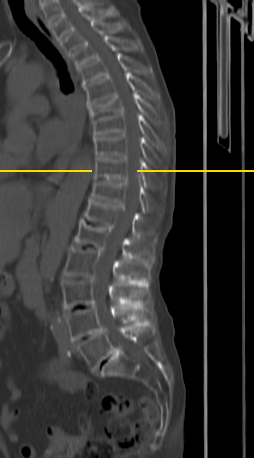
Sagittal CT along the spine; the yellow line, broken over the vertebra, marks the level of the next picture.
Level: T10.
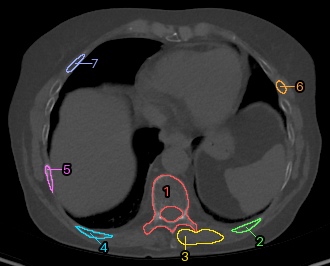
Transverse CT slice, bone window.
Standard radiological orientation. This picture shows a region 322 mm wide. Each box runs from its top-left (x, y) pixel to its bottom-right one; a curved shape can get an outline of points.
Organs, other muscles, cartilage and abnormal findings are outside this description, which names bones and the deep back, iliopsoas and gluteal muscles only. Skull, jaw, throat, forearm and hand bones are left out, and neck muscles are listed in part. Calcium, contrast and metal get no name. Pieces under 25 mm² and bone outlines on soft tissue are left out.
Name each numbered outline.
1: T10
2: left rib
3: left paraspinal muscles
4: right rib
5: right rib
6: left rib
7: right rib
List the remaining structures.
Part of T9: (170, 239) to (175, 247)
Sternum: (166, 33) to (180, 40)
Right paraspinal muscles: (123, 231) to (166, 247)
Right ribs: (50, 81) to (60, 95) and (45, 99) to (53, 114) and (42, 125) to (48, 143)
Left ribs: (260, 60) to (272, 75) and (281, 101) to (290, 113) and (287, 126) to (293, 143) and (282, 164) to (290, 188)